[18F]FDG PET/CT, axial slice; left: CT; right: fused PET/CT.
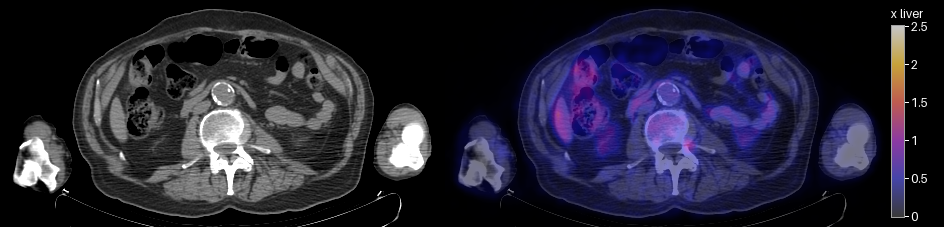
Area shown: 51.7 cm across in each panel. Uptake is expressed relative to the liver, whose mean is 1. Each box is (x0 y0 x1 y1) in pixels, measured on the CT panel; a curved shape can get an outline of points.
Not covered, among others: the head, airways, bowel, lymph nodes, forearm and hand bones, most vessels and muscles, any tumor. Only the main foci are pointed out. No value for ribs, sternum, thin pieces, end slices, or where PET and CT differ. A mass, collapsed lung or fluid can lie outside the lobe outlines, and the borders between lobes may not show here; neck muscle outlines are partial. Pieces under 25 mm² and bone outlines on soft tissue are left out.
Abdomen.
Liver (109 97 126 141): mean uptake on this slice 0.9 times the whole liver's mean. Aorta (212 82 234 104): mean uptake 0.6 times the liver's. The inferior vena cava is at (194 99 210 113). Left deep back muscles (236 161 297 200): mean uptake 0.2 times the liver's. The right deep back muscles are at (166 168 225 200), mean uptake 0.3 times the liver's. The left psoas is at (253 126 279 151), mean uptake 0.3 times the liver's. The right psoas is at (182 121 199 157), mean uptake 0.3 times the liver's. The left humerus is at (390 156 393 162). Right humerus, (21 138 58 189), mean uptake 0.1 times the liver's. The vertebrae (parts of two levels) are at (200 110 252 172) and (258 148 268 152) and outline 238,158 245,162 246,169 238,167 234,170 231,182 232,193 229,194 227,174 224,169 217,169 216,162 222,159 231,166 and (183 159 196 167) and (246 163 250 170), mean uptake 0.7 times the liver's.